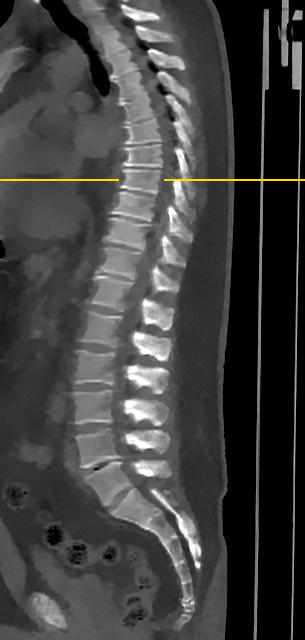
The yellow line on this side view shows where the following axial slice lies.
The line runs through the body of T8.
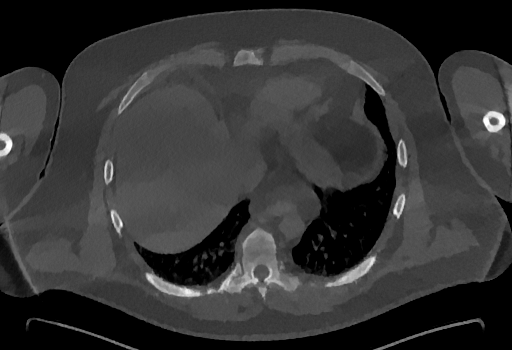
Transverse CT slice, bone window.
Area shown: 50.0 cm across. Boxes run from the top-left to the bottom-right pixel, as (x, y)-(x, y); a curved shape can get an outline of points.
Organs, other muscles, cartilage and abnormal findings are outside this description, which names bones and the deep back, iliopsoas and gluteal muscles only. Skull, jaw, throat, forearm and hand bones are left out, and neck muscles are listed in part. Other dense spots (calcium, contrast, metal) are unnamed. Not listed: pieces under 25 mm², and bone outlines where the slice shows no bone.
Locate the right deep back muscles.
At (203, 290)-(257, 312).
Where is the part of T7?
At (259, 287)-(266, 296).
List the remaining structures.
Left 8th rib: outline (375, 255) (373, 265) (367, 272) (356, 280) (335, 286) (299, 285) (279, 267) (281, 261) (286, 272) (304, 282) (321, 283) (336, 278) (337, 281)
Right 8th rib: outline (239, 263) (241, 273) (223, 291) (198, 296) (167, 294) (146, 278) (146, 272) (153, 273) (169, 284) (199, 290) (223, 281)
Right 6th rib: (104, 159)-(113, 183)
Right humerus: (0, 132)-(13, 157)
Left 6th rib: (397, 139)-(407, 166)
Left deep back muscles: (268, 287)-(323, 309)
Right 5th rib: outline (144, 72) (146, 72) (146, 77) (150, 79) (150, 83) (143, 86) (125, 108) (118, 112) (124, 96)
Sternum: (233, 50)-(263, 65)
Right 7th rib: (111, 210)-(122, 232)
Left 5th rib: outline (351, 59) (364, 68) (380, 85) (380, 88) (384, 90) (384, 95) (375, 91) (367, 81) (340, 66) (350, 64)
T8 vertebra: (227, 229)-(297, 294)
Left humerus: (484, 109)-(506, 133)
Left 7th rib: (394, 193)-(405, 218)